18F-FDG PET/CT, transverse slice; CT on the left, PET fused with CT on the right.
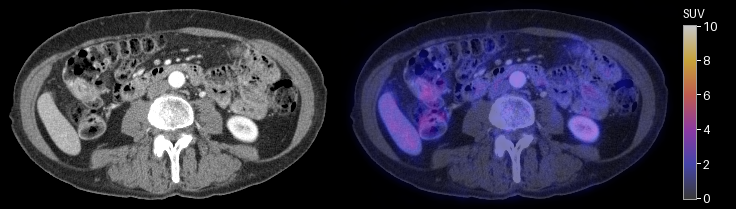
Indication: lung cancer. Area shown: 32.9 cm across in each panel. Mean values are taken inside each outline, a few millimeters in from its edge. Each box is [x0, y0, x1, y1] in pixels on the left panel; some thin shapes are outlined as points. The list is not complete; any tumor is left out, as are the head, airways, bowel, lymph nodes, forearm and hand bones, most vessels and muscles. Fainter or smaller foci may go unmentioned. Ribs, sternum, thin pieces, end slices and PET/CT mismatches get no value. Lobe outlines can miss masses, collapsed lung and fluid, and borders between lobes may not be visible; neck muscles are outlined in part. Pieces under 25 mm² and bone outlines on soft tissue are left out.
The slice passes through the abdomen.
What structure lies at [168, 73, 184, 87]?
Aorta.
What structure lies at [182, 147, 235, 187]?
Left paraspinal muscles, mean SUV 0.8.
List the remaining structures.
Left kidney: [227, 116, 257, 141]; mean SUV 2.7, similar to the liver
Right psoas muscle: [122, 100, 147, 138]; mean SUV 0.8
IVC: [148, 80, 167, 96]; mean SUV 2.1, below the liver
Liver: [38, 93, 80, 155]; mean SUV 2.7
Vertebrae (parts of two levels): [148, 96, 192, 129] and [153, 136, 163, 153] and outline 184,137 190,139 178,153 178,181 173,181 170,156 166,150 158,155 159,143 161,140 167,140 174,148 176,142; mean SUV 1.9
Left psoas muscle: [196, 99, 221, 133]; mean SUV 1.2
Right paraspinal muscles: [110, 151, 169, 190]; mean SUV 0.7